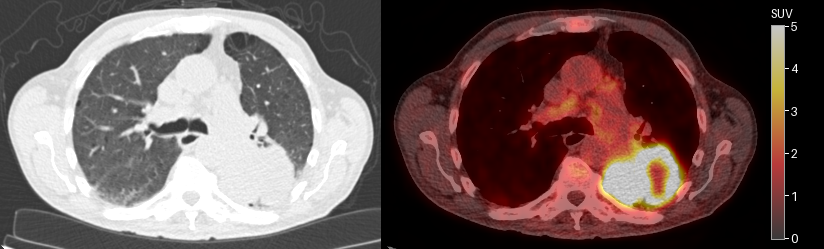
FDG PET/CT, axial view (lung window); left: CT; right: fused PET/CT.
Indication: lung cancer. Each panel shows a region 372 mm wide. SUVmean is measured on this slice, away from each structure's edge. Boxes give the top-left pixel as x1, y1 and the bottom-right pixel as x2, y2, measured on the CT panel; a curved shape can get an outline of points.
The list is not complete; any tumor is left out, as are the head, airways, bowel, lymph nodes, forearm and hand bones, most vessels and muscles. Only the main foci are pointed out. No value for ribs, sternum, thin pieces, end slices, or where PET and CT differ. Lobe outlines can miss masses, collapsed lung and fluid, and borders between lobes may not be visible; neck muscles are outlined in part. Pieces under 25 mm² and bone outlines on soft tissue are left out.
The slice passes through the chest.
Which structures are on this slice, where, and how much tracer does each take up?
| Structure | Location | Uptake |
|---|---|---|
| right lower lobe | x1=91 y1=140 x2=181 y2=206 | SUVmean about 0.7 |
| left upper lobe | x1=224 y1=32 x2=314 y2=169 | SUVmean about 0.5 |
| right upper lobe | x1=71 y1=33 x2=211 y2=185 | SUVmean about 0.5 |
| aorta | x1=176 y1=55 x2=217 y2=91 and x1=195 y1=135 x2=227 y2=166 | SUVmean about 1.4 |
| pulmonary artery | x1=215 y1=87 x2=240 y2=137 | SUVmean about 1.5 |
| left deep back muscles | x1=198 y1=215 x2=227 y2=231 | SUVmean about 0.8 |
| right deep back muscles | x1=153 y1=214 x2=186 y2=229 | SUVmean about 0.8 |
| left scapula | outline 338,140 345,142 344,151 331,159 323,183 304,198 306,192 313,190 321,182 331,148 | - |
| right scapula | outline 40,131 45,131 50,136 54,163 59,172 75,187 75,190 71,190 54,169 50,148 36,139 35,134 | - |
| sternum | x1=173 y1=16 x2=213 y2=31 | - |
| vertebrae (parts of two levels) | x1=175 y1=158 x2=212 y2=189 and outline 179,188 185,190 180,197 190,208 179,208 163,219 157,218 157,211 176,197 176,191 and x1=195 y1=190 x2=224 y2=220 and x1=185 y1=212 x2=197 y2=221 | SUVmean about 1.8 |
| right ribs | x1=76 y1=63 x2=94 y2=88 and x1=64 y1=110 x2=72 y2=132 and x1=67 y1=149 x2=75 y2=168 and x1=76 y1=177 x2=89 y2=196 and outline 167,186 172,196 161,202 153,214 131,219 105,216 107,210 141,206 | - |
| left ribs | x1=289 y1=60 x2=309 y2=85 and x1=312 y1=109 x2=320 y2=131 and x1=307 y1=150 x2=317 y2=166 and x1=292 y1=183 x2=304 y2=200 and outline 216,191 242,207 267,214 271,212 277,217 266,223 233,219 228,215 229,204 213,197 | - |
An area of increased uptake lies in the chest, left of the midline, next to a left rib, covering x1=214 y1=139 x2=299 y2=210; peak over SUV 5, where the scale ends.